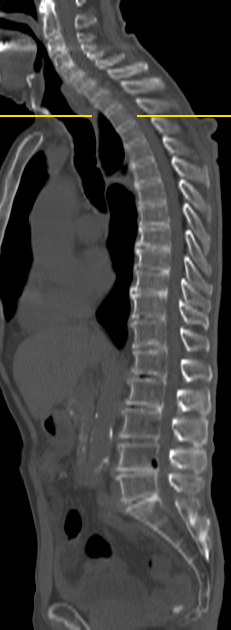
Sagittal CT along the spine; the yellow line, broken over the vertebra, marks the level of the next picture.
Level: T2.
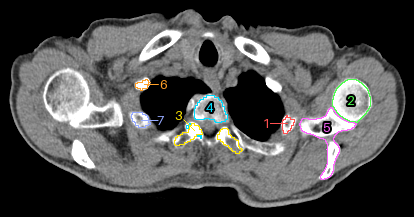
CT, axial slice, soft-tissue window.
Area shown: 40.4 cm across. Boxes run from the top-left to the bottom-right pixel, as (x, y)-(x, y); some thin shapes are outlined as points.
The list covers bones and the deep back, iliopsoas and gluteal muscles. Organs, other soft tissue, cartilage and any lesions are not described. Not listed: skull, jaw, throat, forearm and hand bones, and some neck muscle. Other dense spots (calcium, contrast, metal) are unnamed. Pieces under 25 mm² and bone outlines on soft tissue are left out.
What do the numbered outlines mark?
1: left 2nd rib
2: left humerus
3: T3 vertebra
4: T2 vertebra
5: left scapula
6: right 1st rib
7: right 2nd rib
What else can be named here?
Left 1st rib: (266, 79)-(281, 91)
Left 3rd rib: (234, 130)-(282, 154)
Right 3rd rib: (160, 134)-(170, 139)
Left clavicle: (234, 36)-(269, 63)
Right clavicle: (140, 29)-(182, 60)
Right humerus: (43, 69)-(89, 121)
Right scapula: (67, 102)-(122, 128) and (72, 140)-(93, 168)
Left deep back muscles: (209, 146)-(238, 168)
Right deep back muscles: (172, 142)-(201, 167)